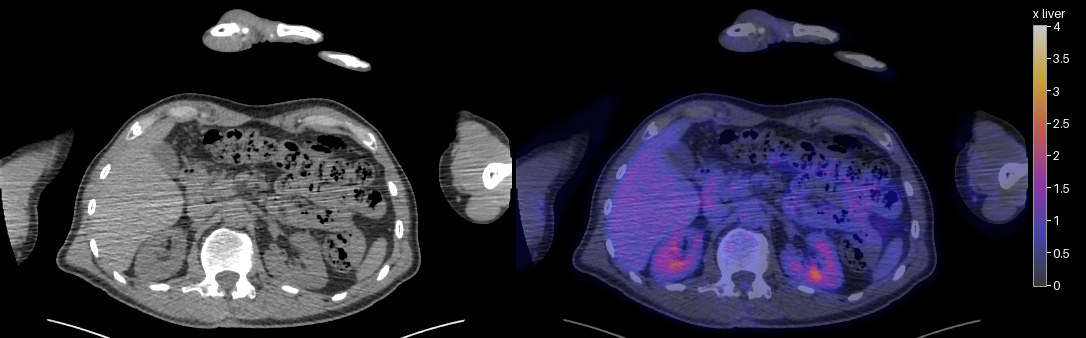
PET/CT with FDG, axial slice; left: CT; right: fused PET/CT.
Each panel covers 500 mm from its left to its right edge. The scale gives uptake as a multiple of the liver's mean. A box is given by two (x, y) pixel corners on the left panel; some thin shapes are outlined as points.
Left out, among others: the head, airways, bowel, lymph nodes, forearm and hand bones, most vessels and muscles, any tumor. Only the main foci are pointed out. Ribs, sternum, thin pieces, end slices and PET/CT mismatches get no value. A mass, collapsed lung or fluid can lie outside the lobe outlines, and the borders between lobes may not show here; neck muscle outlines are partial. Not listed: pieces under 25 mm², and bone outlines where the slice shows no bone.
Abdominal level.
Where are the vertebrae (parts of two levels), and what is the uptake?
At (183, 229)-(254, 297) and (232, 288)-(243, 297) and (211, 291)-(223, 296); about 0.8 x liver.
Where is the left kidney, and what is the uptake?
At (264, 233)-(326, 287); about 1.4 x liver.
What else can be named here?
Right ribs: (126, 123)-(140, 139) and (100, 165)-(108, 177) and (89, 200)-(94, 214) and (91, 240)-(97, 256) and (114, 272)-(125, 282) and (152, 285)-(168, 290)
Left humerus: (483, 163)-(511, 188); about 0.4 x liver
Right paraspinal muscles: (149, 294)-(223, 319); about 0.3 x liver
Pancreas: (202, 170)-(232, 196); about 0.8 x liver
Left paraspinal muscles: (238, 288)-(317, 317); about 0.3 x liver
Aorta: (222, 203)-(248, 227); about 0.8 x liver
Liver: (95, 119)-(183, 272); mean uptake on this slice 1.0 times the whole liver's mean
Right psoas muscle: (188, 251)-(200, 276)
Left ribs: (365, 134)-(376, 150) and (389, 183)-(396, 194) and (397, 221)-(402, 237) and (377, 266)-(388, 279) and (281, 286)-(296, 293) and (332, 292)-(345, 299)
Gallbladder: (153, 144)-(178, 176); about 0.5 x liver
IVC: (187, 202)-(211, 219); about 0.9 x liver
Spleen: (355, 237)-(389, 282); about 0.7 x liver
Right kidney: (135, 231)-(185, 279); about 1.4 x liver
On PET there is increased uptake at (295, 269)-(304, 279), in or next to the left kidney (up to 2.6 x liver). On PET there is increased uptake at (154, 262)-(164, 266), in or next to the right kidney (up to 2.2 x liver).